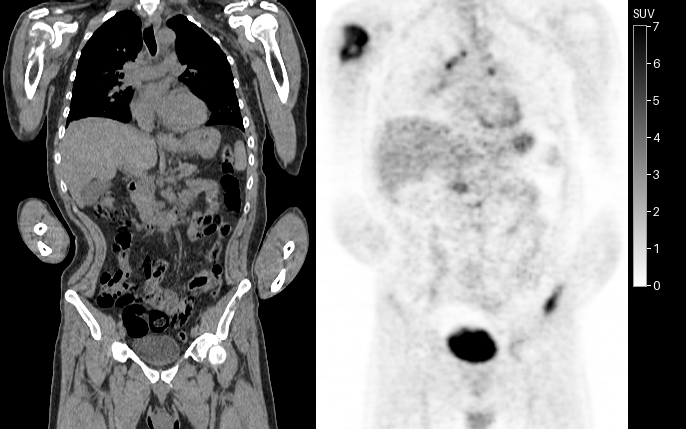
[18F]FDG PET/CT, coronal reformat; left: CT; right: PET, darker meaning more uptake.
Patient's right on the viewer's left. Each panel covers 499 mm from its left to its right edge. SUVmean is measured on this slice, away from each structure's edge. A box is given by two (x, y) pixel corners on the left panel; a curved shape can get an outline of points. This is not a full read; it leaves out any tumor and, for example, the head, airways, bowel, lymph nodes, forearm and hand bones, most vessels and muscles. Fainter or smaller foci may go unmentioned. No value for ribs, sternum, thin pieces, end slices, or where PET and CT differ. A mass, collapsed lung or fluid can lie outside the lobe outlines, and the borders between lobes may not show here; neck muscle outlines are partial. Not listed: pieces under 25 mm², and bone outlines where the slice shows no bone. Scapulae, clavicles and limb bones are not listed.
The plane lies in the middle of the trunk.
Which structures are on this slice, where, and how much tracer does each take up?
Gallbladder (77, 180)-(111, 205): SUVmean about 0.7. The liver is at (61, 118)-(156, 201) and (79, 202)-(81, 207), SUVmean about 2.2. Left lower lobe: (206, 118)-(215, 125). The right lower lobe is at (83, 111)-(129, 123). Right middle lobe (66, 82)-(132, 125): SUVmean about 0.8. Left upper lobe, (167, 15)-(243, 128), SUVmean about 0.6. The right upper lobe is at (73, 11)-(142, 89), SUVmean about 0.6. The pancreas is at (130, 180)-(153, 213) and (180, 163)-(196, 175), SUVmean about 1.8. Spleen at (233, 141)-(246, 169). Stomach, (166, 127)-(220, 158), SUVmean about 2.7; within 1 cm of its outline or inside it: peak SUV 4.8 in this picture. Myocardium, outline (178, 88) (187, 88) (203, 101) (206, 107) (206, 119) (201, 125) (187, 130) (175, 130) (165, 125) (164, 120) (177, 126) (189, 126) (200, 117) (200, 107) (196, 101) (187, 95) (176, 93), SUVmean about 2.3. Left atrium, (141, 82)-(174, 117), SUVmean about 1.8. Right atrium, (131, 99)-(152, 121), SUVmean about 1.4. Left ventricle, (165, 94)-(199, 125), SUVmean about 1.9. The aorta is at (158, 30)-(175, 44) and (161, 229)-(168, 243), SUVmean about 1.7. Left iliac or femoral artery at (195, 324)-(198, 327). The right iliac or femoral artery is at (117, 320)-(121, 327). Left iliac or femoral vein: (190, 326)-(196, 336). Right iliac or femoral vein at (119, 326)-(125, 338). Inferior vena cava, (136, 116)-(153, 140), SUVmean about 1.4. Portal and splenic vein at (120, 165)-(138, 175) and (178, 172)-(182, 177). Pulmonary artery (134, 58)-(176, 80): SUVmean about 1.6. The left gluteus medius is at (241, 303)-(253, 336), SUVmean about 0.7. Right gluteus medius: (65, 318)-(70, 340). Left gluteus minimus (232, 298)-(246, 346): SUVmean about 1.0. Right gluteus minimus, (69, 305)-(85, 340), SUVmean about 0.7. Left iliopsoas (200, 287)-(235, 331) and (218, 360)-(234, 387): SUVmean about 0.7. Right iliopsoas (87, 305)-(117, 347) and (86, 363)-(105, 385): SUVmean about 0.8. Left hip bone, outline (242, 279) (248, 279) (249, 286) (234, 303) (234, 312) (229, 318) (225, 338) (216, 338) (205, 350) (205, 355) (201, 358) (201, 361) (196, 361) (192, 357) (185, 357) (186, 350) (202, 333) (216, 334) (218, 322) (227, 305) (235, 297) (236, 290) and (161, 365)-(177, 385), SUVmean about 1.6 outside the focus. The right hip bone is at outline (115, 341) (117, 343) (125, 343) (140, 362) (149, 369) (156, 371) (157, 379) (154, 383) (144, 374) (138, 362) (133, 359) (117, 361) (113, 357) (112, 343) and outline (68, 288) (74, 290) (79, 301) (95, 320) (100, 335) (98, 340) (94, 338) (77, 307) (65, 299) (65, 292), SUVmean about 1.2. Vertebrae (parts of two levels) at (140, 0)-(158, 3) and (143, 6)-(156, 14). The right ribs are at (103, 11)-(114, 21) and (84, 34)-(91, 38) and (76, 52)-(79, 57) and (70, 71)-(75, 80) and (66, 92)-(70, 98) and (63, 107)-(68, 117) and (59, 126)-(64, 138) and (55, 154)-(59, 162) and (61, 180)-(65, 190). Left ribs at (188, 17)-(199, 25) and (213, 37)-(218, 44) and (227, 56)-(231, 63) and (233, 79)-(237, 87) and (238, 99)-(242, 108) and (243, 118)-(248, 126) and (247, 137)-(252, 147) and (249, 154)-(253, 164) and (247, 176)-(251, 186) and (244, 202)-(248, 211).
Increased uptake at the level of the chest, 19 cm right of the midline covers (23, 24)-(53, 63) (peak over SUV 7, where the scale ends). A focus of increased uptake lies at the edge of the left hip bone, at (229, 294)-(239, 312); peak SUV 6.8 in this picture. There is a focus of increased uptake in the chest, right of the midline, next to the right upper lobe (peak SUV 6.1 in this picture), at (129, 56)-(142, 70). There is a focus of increased uptake in the chest, near the midline (peak SUV 4.9 in this picture), at (144, 51)-(150, 57). Focal uptake in the chest, left of the midline, next to the pulmonary artery and the left upper lobe, at (172, 69)-(178, 74): peak SUV 4.6 in this picture. Focal uptake in the chest, right of the midline, next to the right middle lobe, at (124, 82)-(128, 87): peak SUV 3.2 in this picture.
Further areas of uptake in the abdomen or pelvis: (131, 328)-(180, 362); peak over SUV 7, where the scale ends.